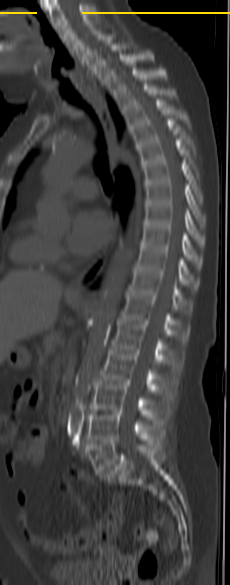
The yellow line on this side view shows where the following axial slice lies.
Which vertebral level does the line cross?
The slice is at C2.
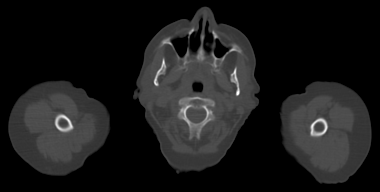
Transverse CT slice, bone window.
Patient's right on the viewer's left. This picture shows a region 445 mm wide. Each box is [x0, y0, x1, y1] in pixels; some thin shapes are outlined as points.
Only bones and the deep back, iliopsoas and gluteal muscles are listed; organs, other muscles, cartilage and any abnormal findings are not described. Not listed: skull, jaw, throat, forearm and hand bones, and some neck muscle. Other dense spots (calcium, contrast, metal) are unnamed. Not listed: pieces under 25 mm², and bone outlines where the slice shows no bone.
C2 vertebra at [178, 97, 214, 138]. Left humerus at [310, 117, 327, 137]. The right humerus is at [54, 114, 72, 132].